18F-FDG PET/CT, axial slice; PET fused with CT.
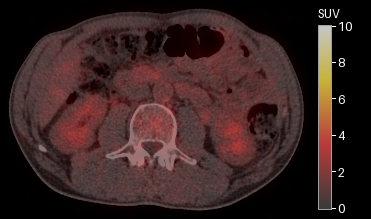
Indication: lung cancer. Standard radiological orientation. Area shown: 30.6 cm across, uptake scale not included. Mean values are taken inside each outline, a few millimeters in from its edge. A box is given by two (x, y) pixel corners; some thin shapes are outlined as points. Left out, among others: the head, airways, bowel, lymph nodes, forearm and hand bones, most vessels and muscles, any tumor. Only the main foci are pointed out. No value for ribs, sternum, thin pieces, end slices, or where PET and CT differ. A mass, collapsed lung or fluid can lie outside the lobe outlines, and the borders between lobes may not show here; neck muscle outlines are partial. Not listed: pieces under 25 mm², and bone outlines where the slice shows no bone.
Abdomen.
Anatomy and uptake:
Left kidney: (212, 128)-(254, 164); SUVmean 2.0
Right kidney: (50, 97)-(105, 152); SUVmean 1.9
Liver: (35, 42)-(80, 126); SUVmean 1.2
Pancreas: (132, 65)-(156, 79)
Aorta: (152, 80)-(172, 101); SUVmean 1.2
Inferior vena cava: (126, 82)-(149, 98); SUVmean 0.8
Left deep back muscles: (155, 164)-(223, 201); SUVmean 0.7
Right deep back muscles: (75, 161)-(146, 198); SUVmean 0.7
Left psoas: (178, 108)-(203, 152); SUVmean 0.7
Right psoas: (100, 105)-(126, 146); SUVmean 0.8
Vertebrae (parts of two levels): (106, 104)-(196, 169) and (138, 156)-(143, 164) and (158, 157)-(163, 164); SUVmean 1.6